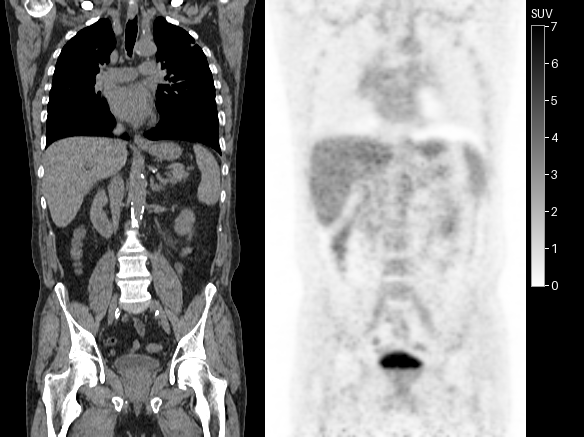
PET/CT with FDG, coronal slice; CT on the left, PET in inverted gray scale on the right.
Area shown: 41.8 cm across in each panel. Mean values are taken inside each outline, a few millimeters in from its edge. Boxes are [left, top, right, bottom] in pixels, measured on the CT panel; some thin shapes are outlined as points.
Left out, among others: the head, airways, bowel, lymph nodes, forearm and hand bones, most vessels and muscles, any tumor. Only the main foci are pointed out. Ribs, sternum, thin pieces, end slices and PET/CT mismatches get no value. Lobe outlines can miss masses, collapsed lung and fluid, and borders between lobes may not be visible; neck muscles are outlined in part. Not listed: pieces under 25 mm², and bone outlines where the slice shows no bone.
The plane lies in the middle of the trunk.
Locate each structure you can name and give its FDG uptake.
[{"structure": "left adrenal gland", "location": "[150, 178, 162, 190]"}, {"structure": "urinary bladder", "location": "[115, 353, 158, 370]", "uptake": "peak above SUV 7, the top of the scale"}, {"structure": "left kidney", "location": "[174, 210, 193, 233]", "uptake": "SUVmean 2.7"}, {"structure": "liver", "location": "[43, 137, 126, 226]", "uptake": "SUVmean 2.8"}, {"structure": "left lower lobe", "location": "[145, 109, 220, 153]", "uptake": "SUVmean 0.3"}, {"structure": "right lower lobe", "location": "[46, 103, 113, 145]", "uptake": "SUVmean 0.5"}, {"structure": "right middle lobe", "location": "[48, 79, 105, 119]", "uptake": "SUVmean 0.6"}, {"structure": "left upper lobe", "location": "[153, 19, 216, 115]", "uptake": "SUVmean 0.6"}, {"structure": "right upper lobe", "location": "[52, 21, 114, 83]", "uptake": "SUVmean 0.6"}, {"structure": "pancreas", "location": "[165, 167, 187, 183]", "uptake": "SUVmean 2.1"}, {"structure": "spleen", "location": "[193, 144, 218, 203]", "uptake": "SUVmean 2.1"}, {"structure": "stomach", "location": "[142, 141, 180, 160]", "uptake": "SUVmean 2.8"}, {"structure": "left atrium", "location": "[111, 84, 150, 123]", "uptake": "SUVmean 2.1"}, {"structure": "aorta", "location": "[130, 163, 145, 224] and [134, 41, 155, 55]", "uptake": "SUVmean 2.2"}, {"structure": "left iliac vein", "location": "outline 151,298 155,298 163,309 169,324 169,333 164,331 158,311 155,308 149,307", "uptake": "SUVmean 1.9"}, {"structure": "right iliac vein", "location": "[108, 293, 117, 325]", "uptake": "SUVmean 2.3"}, {"structure": "inferior vena cava", "location": "[109, 163, 122, 228] and [109, 124, 124, 147]", "uptake": "SUVmean 1.9"}, {"structure": "portal and splenic vein", "location": "[166, 163, 182, 168]"}, {"structure": "pulmonary artery", "location": "[101, 62, 155, 82]", "uptake": "SUVmean 2.2"}, {"structure": "left gluteus medius", "location": "[212, 294, 234, 370]", "uptake": "SUVmean 0.8"}, {"structure": "right gluteus medius", "location": "[34, 293, 57, 374]", "uptake": "SUVmean 0.7"}, {"structure": "left gluteus minimus", "location": "[204, 319, 222, 372]", "uptake": "SUVmean 0.8"}, {"structure": "right gluteus minimus", "location": "[50, 313, 70, 368]", "uptake": "SUVmean 0.8"}, {"structure": "left iliopsoas", "location": "[151, 253, 204, 337]", "uptake": "SUVmean 0.8"}, {"structure": "right iliopsoas", "location": "[65, 253, 114, 331]", "uptake": "SUVmean 0.7"}, {"structure": "left ilium and acetabulum", "location": "outline 208,283 214,285 215,292 204,319 202,339 204,359 203,361 188,361 181,367 175,368 173,371 174,380 171,383 169,373 172,356 180,339 193,329 205,310 205,304 207,303 205,287", "uptake": "SUVmean 1.1"}, {"structure": "left inferior pubic (ischiopubic) ramus", "location": "[150, 396, 160, 412]", "uptake": "SUVmean 1.2"}, {"structure": "left acetabulum and ischium", "location": "[178, 381, 182, 387]"}, {"structure": "right ilium and acetabulum", "location": "outline 56,283 61,283 63,287 64,303 68,312 94,339 103,368 103,382 99,380 98,371 87,361 69,357 71,348 70,328 54,290", "uptake": "SUVmean 1.0"}, {"structure": "right inferior pubic (ischiopubic) ramus", "location": "[112, 396, 122, 410]", "uptake": "SUVmean 1.2"}, {"structure": "right acetabulum", "location": "[93, 377, 96, 383]"}, {"structure": "left clavicle", "location": "[171, 0, 181, 7]"}, {"structure": "right clavicle", "location": "[82, 2, 91, 10]"}, {"structure": "left femur", "location": "[178, 358, 226, 436]", "uptake": "SUVmean 0.8"}, {"structure": "right femur", "location": "[42, 356, 95, 436]", "uptake": "SUVmean 0.8"}, {"structure": "left humerus", "location": "[220, 0, 227, 3]"}, {"structure": "right humerus", "location": "[24, 0, 51, 16]", "uptake": "SUVmean 0.5"}, {"structure": "vertebrae (parts of three levels)", "location": "[121, 233, 143, 250] and [117, 257, 148, 277] and [118, 279, 149, 301]", "uptake": "SUVmean 2.0"}, {"structure": "right ribs", "location": "[86, 19, 97, 25] and [65, 32, 75, 38] and [53, 49, 60, 57] and [48, 66, 53, 74] and [45, 84, 50, 89] and [42, 98, 47, 104] and [41, 111, 47, 121] and [41, 135, 45, 149] and [38, 165, 42, 177] and [41, 197, 45, 207]"}, {"structure": "left ribs", "location": "[166, 17, 177, 25] and [189, 32, 196, 38] and [202, 47, 209, 55] and [209, 66, 216, 72] and [214, 81, 218, 87] and [216, 96, 220, 104] and [218, 113, 223, 125] and [219, 137, 225, 149] and [222, 165, 227, 173] and [221, 191, 225, 202]"}]